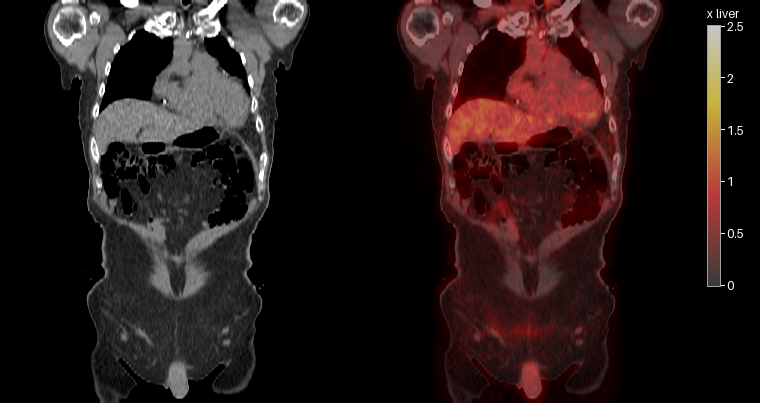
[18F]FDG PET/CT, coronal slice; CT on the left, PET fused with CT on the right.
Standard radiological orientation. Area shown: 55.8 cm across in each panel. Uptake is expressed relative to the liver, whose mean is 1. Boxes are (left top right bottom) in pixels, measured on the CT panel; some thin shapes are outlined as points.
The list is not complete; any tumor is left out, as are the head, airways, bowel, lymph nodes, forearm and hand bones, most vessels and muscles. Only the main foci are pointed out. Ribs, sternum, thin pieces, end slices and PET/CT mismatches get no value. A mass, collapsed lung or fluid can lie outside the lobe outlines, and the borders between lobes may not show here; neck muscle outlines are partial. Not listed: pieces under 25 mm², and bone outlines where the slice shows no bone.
The plane lies in the front part of the trunk.
Anatomy and uptake:
Liver: (96 100 196 155); here 0.9 times the whole liver's mean
Right middle lobe: (106 66 160 99); mean uptake 0.3 times the liver's
Left upper lobe: (205 37 245 80); mean uptake 0.3 times the liver's
Right upper lobe: (114 31 171 68); mean uptake 0.2 times the liver's
Stomach: (141 128 220 152); mean uptake 0.4 times the liver's
Right thyroid lobe: (175 0 179 2)
Myocardium: (203 78 248 124); mean uptake 0.7 times the liver's
Right atrium: (154 69 173 99); mean uptake 0.8 times the liver's
Left ventricle: (216 87 242 118); mean uptake 0.8 times the liver's
Right ventricle: (169 66 218 124); mean uptake 0.7 times the liver's
Aorta: (173 37 190 74); mean uptake 0.6 times the liver's
Pulmonary artery: (192 56 212 65); mean uptake 0.7 times the liver's
Left clavicle: (194 0 226 27); mean uptake 0.6 times the liver's
Right clavicle: (157 12 175 27) and (122 0 136 5)
Left humerus: (273 0 303 27); mean uptake 0.3 times the liver's
Right humerus: (54 9 85 46); mean uptake 0.2 times the liver's
Right scapula: (62 0 76 8) and (90 12 99 24)
Sternum: (188 28 200 33)
Right ribs: (145 22 154 30) and (129 31 134 40) and (114 44 119 52) and (106 62 110 74) and (100 84 104 96) and (93 106 98 118) and (91 137 97 161)
Left ribs: (213 22 219 33) and (228 37 233 46) and (240 53 245 65) and (249 75 252 86) and (251 97 256 111) and (256 119 261 133) and (261 153 266 161)